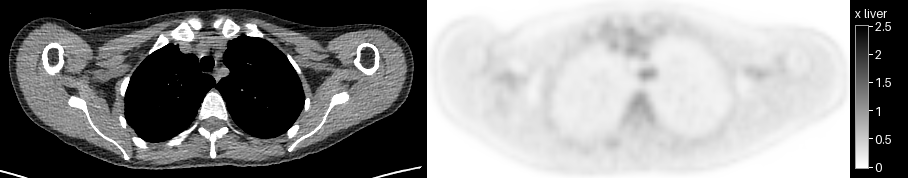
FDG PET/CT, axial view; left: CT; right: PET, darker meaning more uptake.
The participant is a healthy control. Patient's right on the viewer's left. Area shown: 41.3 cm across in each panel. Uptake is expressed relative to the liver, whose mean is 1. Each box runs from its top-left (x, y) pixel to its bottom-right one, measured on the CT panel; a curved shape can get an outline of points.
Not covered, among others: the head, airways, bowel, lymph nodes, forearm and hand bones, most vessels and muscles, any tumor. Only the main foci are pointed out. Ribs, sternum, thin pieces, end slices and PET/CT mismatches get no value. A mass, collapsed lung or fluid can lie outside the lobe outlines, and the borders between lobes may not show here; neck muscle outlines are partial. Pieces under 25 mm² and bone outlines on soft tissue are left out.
The slice passes through the chest.
On this slice:
Left upper lobe: (218, 37) to (303, 137); mean uptake 0.2 times the liver's
Right upper lobe: (127, 46) to (215, 140); mean uptake 0.2 times the liver's
Left deep back muscles: (217, 135) to (243, 154); mean uptake 0.3 times the liver's
Right deep back muscles: (181, 138) to (208, 154); mean uptake 0.3 times the liver's
Left clavicle: (222, 19) to (239, 36)
Right clavicle: (171, 22) to (193, 40); mean uptake 0.6 times the liver's
Left humerus: (354, 43) to (379, 74); mean uptake 0.2 times the liver's
Right humerus: (42, 43) to (63, 74); mean uptake 0.2 times the liver's
Left scapula: outline (343, 90) (347, 92) (347, 99) (343, 103) (335, 105) (318, 129) (289, 150) (298, 139) (318, 126) (334, 95)
Right scapula: outline (71, 96) (76, 96) (85, 102) (88, 115) (95, 127) (119, 145) (127, 158) (113, 142) (93, 128) (82, 110) (70, 105)
Sternum: (188, 19) to (201, 29) and (214, 18) to (223, 27)
Vertebrae (parts of two levels): (200, 93) to (226, 118) and (198, 127) to (208, 137) and (215, 127) to (226, 135) and (211, 135) to (214, 157); mean uptake 0.8 times the liver's
Right ribs: (149, 35) to (166, 54) and (121, 78) to (128, 94) and (120, 116) to (125, 128) and (168, 125) to (196, 145) and (134, 138) to (146, 148)
Left ribs: (246, 24) to (262, 37) and (288, 55) to (299, 72) and (306, 99) to (308, 109) and (289, 125) to (297, 137)